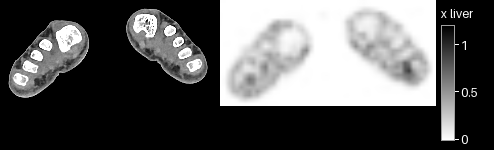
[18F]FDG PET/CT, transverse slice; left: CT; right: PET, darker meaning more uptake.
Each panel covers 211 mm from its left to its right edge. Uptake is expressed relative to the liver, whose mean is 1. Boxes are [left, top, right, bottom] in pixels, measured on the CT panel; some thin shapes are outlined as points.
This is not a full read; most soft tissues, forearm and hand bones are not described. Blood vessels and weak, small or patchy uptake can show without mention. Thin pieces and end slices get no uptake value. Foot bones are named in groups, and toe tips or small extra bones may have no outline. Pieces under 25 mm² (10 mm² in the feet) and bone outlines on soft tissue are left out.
Ankle or foot level.
Left metatarsal bones [134, 13, 158, 36] and [188, 59, 201, 70] and [179, 48, 191, 58] and [165, 25, 176, 35] and [173, 36, 184, 47]: mean uptake 0.1 times the liver's. Right metatarsal bones, [56, 25, 81, 52] and outline 43,39 47,39 52,46 49,50 39,50 41,51 41,59 33,62 35,65 33,72 24,70 24,62 31,59 31,53 34,50 40,49 39,44 and [14, 73, 27, 84], mean uptake 0.1 times the liver's.